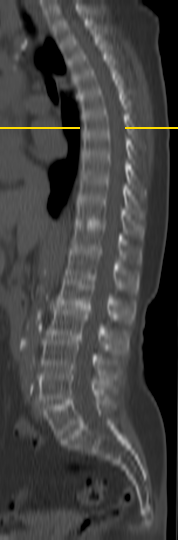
The yellow line on this side view shows where the following axial slice lies.
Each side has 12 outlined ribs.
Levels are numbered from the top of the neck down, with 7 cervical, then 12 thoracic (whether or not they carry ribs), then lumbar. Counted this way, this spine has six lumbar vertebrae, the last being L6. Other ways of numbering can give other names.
The line runs through the body of T7.
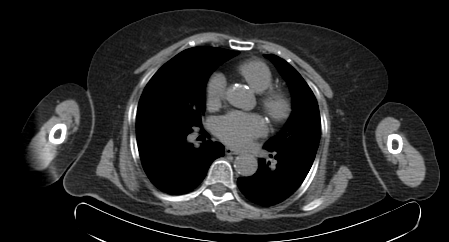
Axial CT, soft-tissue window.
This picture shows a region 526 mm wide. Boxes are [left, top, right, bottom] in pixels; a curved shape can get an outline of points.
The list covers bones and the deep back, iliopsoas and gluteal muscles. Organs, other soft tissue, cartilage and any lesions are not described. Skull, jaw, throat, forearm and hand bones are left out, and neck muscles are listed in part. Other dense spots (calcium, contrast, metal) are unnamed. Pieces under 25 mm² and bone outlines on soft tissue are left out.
[{"structure": "T7 vertebra", "location": "[207, 161, 232, 187] and [202, 191, 232, 204]"}, {"structure": "left 5th rib", "location": "[307, 80, 320, 98]"}, {"structure": "left 6th rib", "location": "[320, 108, 326, 135]"}, {"structure": "left 7th rib", "location": "outline 317,154 319,154 319,159 315,172 306,189 297,197 300,192 300,187 309,173"}, {"structure": "left 8th rib", "location": "[233, 187, 238, 198]"}, {"structure": "right 5th rib", "location": "[141, 69, 155, 86]"}, {"structure": "right 6th rib", "location": "[128, 98, 137, 123]"}, {"structure": "right 7th rib", "location": "[130, 130, 138, 161]"}, {"structure": "right 8th rib", "location": "outline 204,181 207,181 208,184 205,185 200,193 182,200 166,200 155,196 149,190 150,185 165,196 179,197 198,190"}, {"structure": "sternum", "location": "[229, 39, 253, 49]"}, {"structure": "left humerus", "location": "[387, 134, 401, 153]"}, {"structure": "right humerus", "location": "[49, 124, 66, 143]"}, {"structure": "left scapula", "location": "[305, 200, 320, 209]"}, {"structure": "left deep back muscles", "location": "[219, 202, 248, 218]"}, {"structure": "right deep back muscles", "location": "[186, 197, 210, 210]"}]